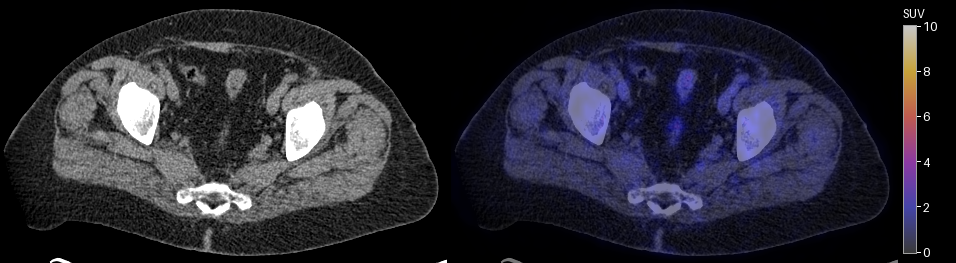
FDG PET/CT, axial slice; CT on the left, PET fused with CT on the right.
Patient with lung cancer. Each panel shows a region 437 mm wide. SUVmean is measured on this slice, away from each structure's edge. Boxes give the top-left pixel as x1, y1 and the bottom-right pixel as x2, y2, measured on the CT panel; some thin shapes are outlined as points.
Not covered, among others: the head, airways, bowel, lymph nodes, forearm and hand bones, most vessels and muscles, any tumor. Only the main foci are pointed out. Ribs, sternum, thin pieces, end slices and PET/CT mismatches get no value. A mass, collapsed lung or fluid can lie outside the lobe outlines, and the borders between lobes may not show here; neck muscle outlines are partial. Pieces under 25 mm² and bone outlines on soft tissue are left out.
The slice passes through the pelvis.
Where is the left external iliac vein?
At x1=266 y1=90 x2=280 y2=113.
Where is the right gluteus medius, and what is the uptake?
At x1=58 y1=88 x2=131 y2=153; mean SUV 1.0.
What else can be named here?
Right gluteus minimus: outline 100,85 105,87 106,95 113,102 125,133 115,129 104,115 97,96; mean SUV 0.8
Left external iliac or femoral artery: x1=278 y1=80 x2=290 y2=93
Left iliac bone and acetabulum: x1=286 y1=102 x2=323 y2=159; mean SUV 1.4
Right iliac bone and acetabulum: x1=118 y1=82 x2=159 y2=144; mean SUV 1.4
Right external iliac vein: x1=167 y1=77 x2=179 y2=99
Sacrum: x1=177 y1=184 x2=250 y2=215; mean SUV 1.0
Left gluteus maximus: x1=252 y1=164 x2=377 y2=220; mean SUV 0.7
Right external iliac or femoral artery: x1=160 y1=67 x2=170 y2=79
Left gluteus minimus: outline 348,104 353,107 350,119 334,141 325,149 318,149 341,108; mean SUV 0.8
Right gluteus maximus: x1=57 y1=144 x2=176 y2=210; mean SUV 0.7
Left iliopsoas muscle: x1=284 y1=80 x2=348 y2=106; mean SUV 0.9
Right iliopsoas muscle: x1=115 y1=59 x2=163 y2=95; mean SUV 0.9
Left gluteus medius: x1=298 y1=114 x2=382 y2=175; mean SUV 0.9